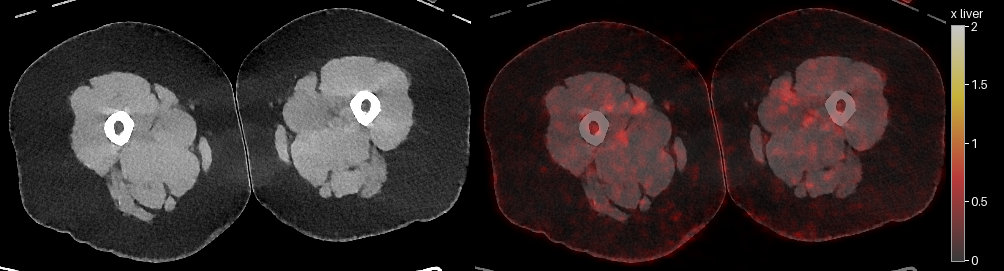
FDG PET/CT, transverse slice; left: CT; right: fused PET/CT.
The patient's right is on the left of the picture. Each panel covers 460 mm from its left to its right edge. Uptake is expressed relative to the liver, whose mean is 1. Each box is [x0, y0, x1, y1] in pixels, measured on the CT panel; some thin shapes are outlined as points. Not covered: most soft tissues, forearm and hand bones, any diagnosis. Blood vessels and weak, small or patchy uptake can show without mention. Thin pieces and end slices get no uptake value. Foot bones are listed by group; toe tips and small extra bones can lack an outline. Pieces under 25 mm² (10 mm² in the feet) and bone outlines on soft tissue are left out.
The slice passes through the thighs.
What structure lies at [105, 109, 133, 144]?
Right femur, mean uptake 0.3 times the liver's.
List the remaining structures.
Left femur: [350, 89, 380, 124]; mean uptake 0.2 times the liver's